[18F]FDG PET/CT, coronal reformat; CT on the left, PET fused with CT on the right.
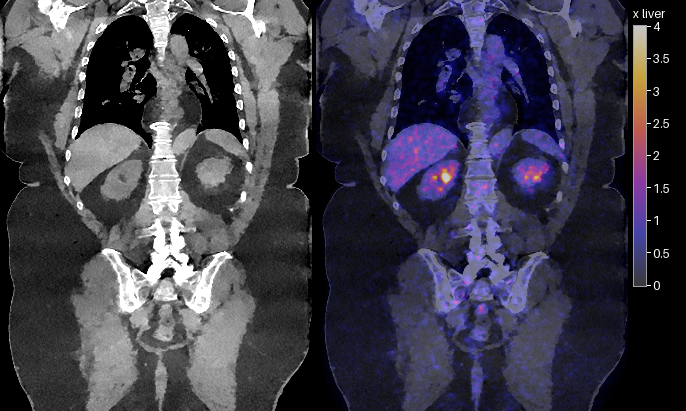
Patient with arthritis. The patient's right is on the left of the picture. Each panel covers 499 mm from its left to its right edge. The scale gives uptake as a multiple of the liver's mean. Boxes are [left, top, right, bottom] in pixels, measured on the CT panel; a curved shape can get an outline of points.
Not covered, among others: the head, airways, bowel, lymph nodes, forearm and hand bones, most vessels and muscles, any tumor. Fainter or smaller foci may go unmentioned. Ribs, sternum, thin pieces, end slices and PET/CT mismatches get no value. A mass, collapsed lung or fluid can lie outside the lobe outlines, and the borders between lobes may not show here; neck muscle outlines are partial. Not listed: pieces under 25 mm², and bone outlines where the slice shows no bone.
The plane lies in the back part of the trunk.
On this slice:
Left kidney: [196, 157, 230, 186]; mean uptake 1.4 times the liver's
Right kidney: [100, 159, 141, 199]; mean uptake 1.6 times the liver's
Liver: [68, 122, 139, 190]; mean uptake on this slice 1.1 times the whole liver's mean
Left lower lobe: [196, 75, 242, 140] and [187, 75, 191, 79]; mean uptake 0.3 times the liver's
Right lower lobe: [77, 74, 155, 145]; mean uptake 0.2 times the liver's
Right middle lobe: [84, 79, 118, 98]
Left upper lobe: [171, 12, 233, 90]; mean uptake 0.2 times the liver's
Right upper lobe: [86, 15, 151, 86]; mean uptake 0.2 times the liver's
Spleen: [205, 127, 240, 154]; mean uptake 0.7 times the liver's
Aorta: [172, 127, 195, 154] and [169, 34, 187, 58]; mean uptake 0.8 times the liver's
Pulmonary artery: [185, 59, 196, 64]
Left deep back muscles: [188, 235, 203, 253]
Left gluteus maximus: [188, 291, 253, 409]; mean uptake 0.2 times the liver's
Right gluteus maximus: [70, 292, 134, 410]; mean uptake 0.2 times the liver's
Left gluteus medius: [212, 261, 242, 301]; mean uptake 0.2 times the liver's
Right gluteus medius: [83, 255, 118, 301]; mean uptake 0.2 times the liver's
Left psoas: [182, 196, 194, 216]; mean uptake 0.1 times the liver's
Right psoas: [136, 190, 148, 225]; mean uptake 0.1 times the liver's
Left ilium: outline 220,251 228,251 231,256 221,262 212,277 207,308 201,311 194,310 196,287 201,279 203,270 210,264 217,252; mean uptake 0.5 times the liver's
Right ilium: outline 103,247 109,247 116,251 118,259 124,266 128,267 132,281 132,295 137,306 132,310 123,310 121,308 117,274 112,264 101,253; mean uptake 0.5 times the liver's
Sacrum: [131, 269, 159, 306] and [174, 270, 199, 306] and [154, 285, 176, 299]; mean uptake 0.6 times the liver's
Right humerus: [37, 0, 53, 14]
Left scapula: outline 248,0 254,0 252,2 252,14 257,19 262,19 265,22 265,29 258,35 253,29 252,22 245,14 239,11 235,13 231,11 243,11; mean uptake 0.2 times the liver's
Right scapula: [49, 0, 80, 28]; mean uptake 0.5 times the liver's
Vertebrae (parts of 13 levels): [145, 0, 168, 15] and [149, 15, 169, 29] and [152, 30, 167, 43] and [157, 44, 165, 54] and [159, 121, 165, 123] and [152, 125, 169, 140] and [152, 142, 172, 156] and [149, 159, 178, 175] and [147, 179, 179, 198] and [149, 199, 179, 213] and [170, 220, 195, 246] and [140, 221, 164, 249] and [180, 235, 184, 246] and outline 155,236 158,249 162,250 166,244 173,245 180,252 183,252 184,259 175,258 175,255 169,250 165,258 160,263 156,263 154,251 158,251 152,246 154,245 and outline 151,252 153,252 155,264 160,264 166,259 172,259 181,264 187,255 188,258 185,262 187,268 179,273 174,265 168,264 159,271 154,271; mean uptake 0.7 times the liver's
Right ribs: [118, 1, 134, 13] and [143, 15, 146, 20] and [96, 24, 106, 33] and [87, 42, 93, 49] and [82, 57, 87, 65] and [80, 72, 84, 80] and [77, 89, 83, 99] and [75, 107, 81, 118] and [72, 126, 76, 138] and [65, 150, 69, 159] and [65, 175, 69, 184] and [77, 201, 81, 209]
Left ribs: [178, 1, 190, 9] and [169, 12, 174, 19] and [205, 17, 215, 26] and [220, 35, 227, 41] and [228, 50, 234, 59] and [232, 66, 236, 75] and [235, 84, 240, 93] and [236, 99, 241, 109] and [239, 119, 243, 129] and [243, 139, 248, 148] and [246, 162, 250, 170] and [240, 191, 245, 200]
Increased uptake in or close to the left kidney lies at [208, 175, 212, 179], [211, 171, 215, 174] and [216, 171, 224, 180]; brightest of these: peak uptake 3.6 times the liver's mean. Increased uptake in or close to the right kidney lies at [116, 175, 121, 179], [122, 187, 125, 190] and [124, 166, 137, 184]; highest among them: peak over 4 x liver, where the scale ends.